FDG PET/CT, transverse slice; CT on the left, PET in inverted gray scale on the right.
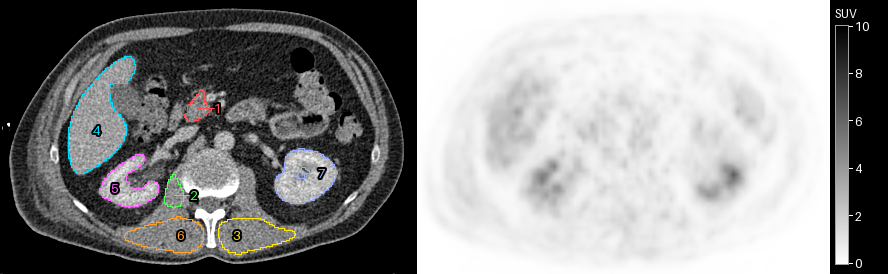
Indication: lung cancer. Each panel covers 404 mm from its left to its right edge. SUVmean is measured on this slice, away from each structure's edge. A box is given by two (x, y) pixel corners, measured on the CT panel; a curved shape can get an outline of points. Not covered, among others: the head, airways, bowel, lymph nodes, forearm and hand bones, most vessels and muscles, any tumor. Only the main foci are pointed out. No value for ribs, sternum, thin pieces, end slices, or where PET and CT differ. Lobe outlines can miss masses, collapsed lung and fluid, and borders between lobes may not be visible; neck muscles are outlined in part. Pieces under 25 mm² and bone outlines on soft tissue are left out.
Abdomen.
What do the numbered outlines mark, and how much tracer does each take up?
1: pancreas, SUVmean 1.1, below the liver
2: right psoas, SUVmean 0.8
3: left deep back muscles, SUVmean 0.8
4: liver, SUVmean 2.1
5: right kidney, SUVmean 2.7, above the liver
6: right deep back muscles, SUVmean 0.8
7: left kidney, SUVmean 2.6, above the liver
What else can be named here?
Gallbladder: (110, 84)-(137, 113); SUVmean 1.7, below the liver
Aorta: (213, 131)-(234, 149); SUVmean 1.7, below the liver
Inferior vena cava: (175, 125)-(197, 140); SUVmean 1.4, below the liver
Left psoas: (238, 168)-(254, 206); SUVmean 0.9
Vertebra: (184, 182)-(237, 197) and (196, 210)-(224, 246)
Right ribs: (50, 145)-(58, 161) and (73, 201)-(86, 210)
Left ribs: (372, 145)-(378, 160) and (345, 191)-(357, 203)
On PET there is increased uptake at (307, 167)-(322, 185), in or next to the left kidney (peak SUV 6.4 in this picture). On PET there is increased uptake at (120, 172)-(131, 184) and (133, 163)-(138, 169), in or next to the right kidney (brightest of these: peak SUV 5.1 in this picture).